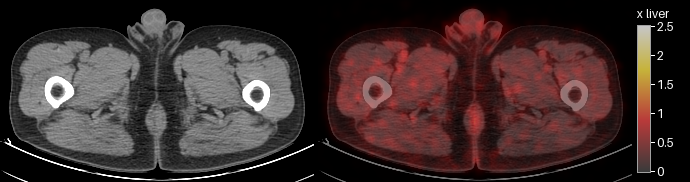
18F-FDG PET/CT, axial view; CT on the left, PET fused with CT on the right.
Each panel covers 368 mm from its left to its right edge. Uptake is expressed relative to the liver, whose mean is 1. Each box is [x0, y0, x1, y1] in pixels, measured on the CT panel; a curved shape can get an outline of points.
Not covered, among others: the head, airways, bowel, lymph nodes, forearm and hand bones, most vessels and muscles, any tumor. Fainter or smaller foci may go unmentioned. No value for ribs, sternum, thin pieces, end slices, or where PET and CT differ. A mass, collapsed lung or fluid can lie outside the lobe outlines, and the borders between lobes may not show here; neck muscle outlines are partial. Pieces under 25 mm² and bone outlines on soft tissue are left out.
Upper thighs.
| Structure | Location | Uptake |
|---|---|---|
| left gluteus maximus | [182, 113, 269, 154] | about 0.3 x liver |
| right gluteus maximus | [46, 113, 131, 153] | about 0.4 x liver |
| left femur | [242, 80, 269, 110] | about 0.3 x liver |
| right femur | [45, 76, 73, 107] | about 0.4 x liver |